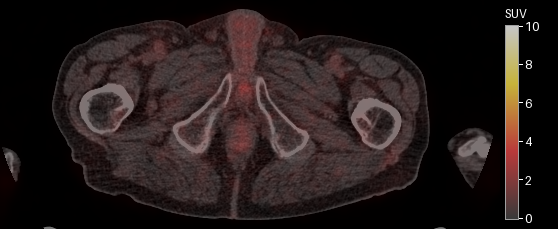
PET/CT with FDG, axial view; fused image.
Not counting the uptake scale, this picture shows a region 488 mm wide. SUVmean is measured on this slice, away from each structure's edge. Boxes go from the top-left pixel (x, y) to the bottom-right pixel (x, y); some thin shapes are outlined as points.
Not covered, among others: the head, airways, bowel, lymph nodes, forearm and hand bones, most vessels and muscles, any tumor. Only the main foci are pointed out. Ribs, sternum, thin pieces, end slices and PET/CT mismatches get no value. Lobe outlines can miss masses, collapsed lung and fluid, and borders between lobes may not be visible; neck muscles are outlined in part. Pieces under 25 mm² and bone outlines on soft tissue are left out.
Pelvis.
On this slice:
- Left gluteus maximus: (254, 153) to (383, 203); SUVmean about 0.4
- Right gluteus maximus: (105, 140) to (217, 201); SUVmean about 0.4
- Left iliopsoas: (353, 82) to (369, 99)
- Right iliopsoas: (114, 65) to (136, 87); SUVmean about 0.5
- Left inferior pubic (ischiopubic) ramus and ischium: outline (258, 76) (264, 80) (270, 101) (296, 127) (307, 133) (306, 144) (287, 158) (271, 146) (267, 120) (256, 96) (254, 79); SUVmean about 0.5
- Right inferior pubic (ischiopubic) ramus and ischium: outline (228, 73) (232, 74) (229, 96) (213, 120) (207, 146) (203, 152) (190, 152) (179, 143) (173, 125) (200, 110) (218, 92); SUVmean about 0.6
- Left femur: (351, 98) to (401, 149); SUVmean about 0.5
- Right femur: (79, 84) to (133, 134); SUVmean about 0.3